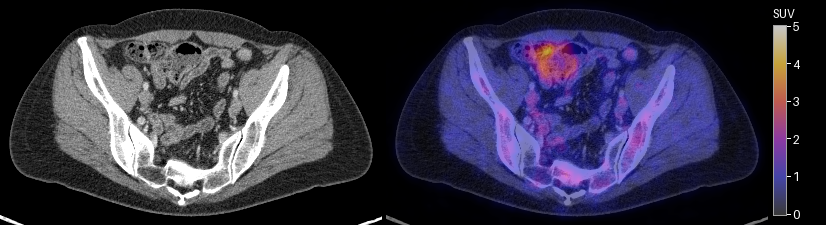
18F-FDG PET/CT, axial slice; CT on the left, PET fused with CT on the right.
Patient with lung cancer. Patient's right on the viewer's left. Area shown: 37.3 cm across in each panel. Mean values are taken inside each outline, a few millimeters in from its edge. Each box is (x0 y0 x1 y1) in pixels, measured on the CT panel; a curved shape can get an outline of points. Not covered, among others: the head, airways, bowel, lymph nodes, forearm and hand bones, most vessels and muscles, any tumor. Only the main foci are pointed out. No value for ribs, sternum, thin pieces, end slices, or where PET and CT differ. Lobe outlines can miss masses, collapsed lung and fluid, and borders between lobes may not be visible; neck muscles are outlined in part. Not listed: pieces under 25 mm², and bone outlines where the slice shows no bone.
The slice passes through the pelvis.
[{"structure": "left iliac artery", "location": "(232 89 237 96)"}, {"structure": "right iliac artery", "location": "(143 81 148 90)"}, {"structure": "left iliac vein", "location": "(229 97 240 114)"}, {"structure": "right iliac vein", "location": "(138 91 151 103)"}, {"structure": "right paraspinal muscles", "location": "(157 189 171 197)"}, {"structure": "left gluteus maximus", "location": "outline 323,131 327,132 330,145 321,156 286,166 244,190 231,191 266,158", "uptake": "mean SUV 0.7"}, {"structure": "right gluteus maximus", "location": "outline 57,123 70,127 114,166 127,172 144,191 126,187 69,153 55,136", "uptake": "mean SUV 0.8"}, {"structure": "left gluteus medius", "location": "(266 63 327 150)", "uptake": "mean SUV 0.9"}, {"structure": "right gluteus medius", "location": "(54 61 108 148)", "uptake": "mean SUV 0.8"}, {"structure": "left gluteus minimus", "location": "outline 295,64 302,66 299,97 291,110 274,122 272,118 275,112 288,96 289,80", "uptake": "mean SUV 0.9"}, {"structure": "right gluteus minimus", "location": "outline 74,49 79,52 83,80 99,101 102,111 84,99 74,85 71,71 71,54", "uptake": "mean SUV 0.8"}, {"structure": "left iliopsoas muscle", "location": "(238 49 287 111)", "uptake": "mean SUV 0.9"}, {"structure": "right iliopsoas muscle", "location": "(95 55 140 108)", "uptake": "mean SUV 0.8"}, {"structure": "left iliac bone", "location": "outline 283,64 288,66 284,102 265,126 259,153 234,180 232,160 241,140 240,131 271,90", "uptake": "mean SUV 1.4"}, {"structure": "right iliac bone", "location": "outline 80,37 85,37 100,80 130,121 128,136 134,149 130,173 112,154 111,121 106,107 84,77 83,55 77,42", "uptake": "mean SUV 1.4"}, {"structure": "sacrum", "location": "outline 134,126 153,144 151,162 160,171 169,160 182,161 203,171 211,169 218,162 221,143 239,134 230,161 233,180 208,193 203,191 205,180 202,177 191,185 180,185 169,177 165,185 181,195 187,194 191,188 199,191 194,196 183,197 184,203 178,203 180,197 165,185 152,187 135,176 135,147 131,137 131,127", "uptake": "mean SUV 1.2"}]